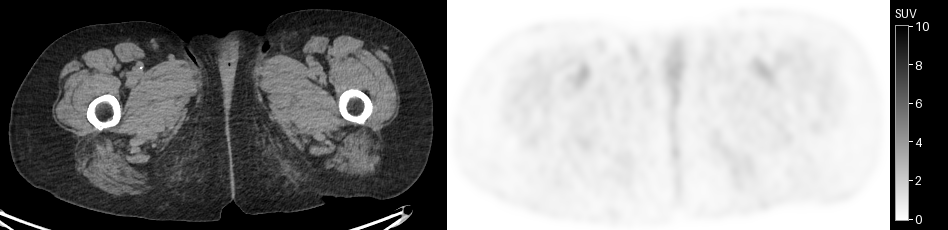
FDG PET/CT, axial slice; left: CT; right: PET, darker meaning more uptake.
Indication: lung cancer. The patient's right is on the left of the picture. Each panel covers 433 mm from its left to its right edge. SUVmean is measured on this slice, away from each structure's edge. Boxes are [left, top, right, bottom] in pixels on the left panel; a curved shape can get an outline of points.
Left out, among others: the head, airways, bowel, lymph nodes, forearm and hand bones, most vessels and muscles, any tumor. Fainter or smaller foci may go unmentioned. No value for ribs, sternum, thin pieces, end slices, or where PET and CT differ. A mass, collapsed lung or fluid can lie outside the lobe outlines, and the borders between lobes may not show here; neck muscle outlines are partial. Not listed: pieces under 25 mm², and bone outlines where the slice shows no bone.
Upper thighs.
Left gluteus maximus [332, 135, 375, 170]: SUVmean about 0.6. Right gluteus maximus, [81, 145, 142, 192], SUVmean about 0.6. The left femur is at [339, 89, 372, 123], SUVmean about 0.7. Right femur, [87, 94, 120, 129], SUVmean about 0.8.